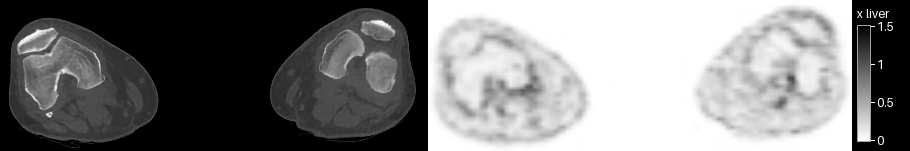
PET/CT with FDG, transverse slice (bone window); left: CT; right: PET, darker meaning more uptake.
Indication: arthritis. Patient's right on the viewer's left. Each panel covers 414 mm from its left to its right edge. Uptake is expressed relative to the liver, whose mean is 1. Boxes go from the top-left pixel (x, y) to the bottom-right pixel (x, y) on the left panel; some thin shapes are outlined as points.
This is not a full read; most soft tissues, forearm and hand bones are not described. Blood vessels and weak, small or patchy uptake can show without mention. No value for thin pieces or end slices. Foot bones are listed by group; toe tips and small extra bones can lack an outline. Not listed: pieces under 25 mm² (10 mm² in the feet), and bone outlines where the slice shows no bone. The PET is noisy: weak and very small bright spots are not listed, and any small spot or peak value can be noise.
At or near the knees.
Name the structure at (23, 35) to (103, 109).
Right femur, mean uptake 0.1 times the liver's.
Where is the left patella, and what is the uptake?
At (361, 18) to (395, 40); mean uptake 0.1 times the liver's.
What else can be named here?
Left femur: (319, 27) to (397, 94); mean uptake 0.1 times the liver's
Right patella: (17, 27) to (57, 54); mean uptake 0.1 times the liver's